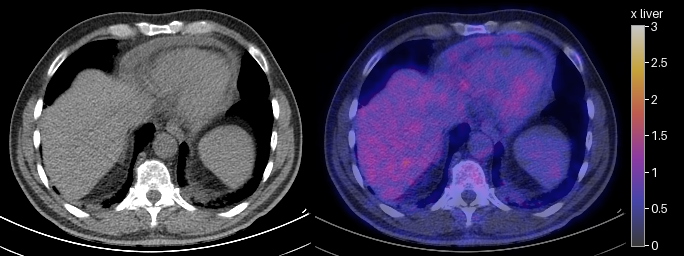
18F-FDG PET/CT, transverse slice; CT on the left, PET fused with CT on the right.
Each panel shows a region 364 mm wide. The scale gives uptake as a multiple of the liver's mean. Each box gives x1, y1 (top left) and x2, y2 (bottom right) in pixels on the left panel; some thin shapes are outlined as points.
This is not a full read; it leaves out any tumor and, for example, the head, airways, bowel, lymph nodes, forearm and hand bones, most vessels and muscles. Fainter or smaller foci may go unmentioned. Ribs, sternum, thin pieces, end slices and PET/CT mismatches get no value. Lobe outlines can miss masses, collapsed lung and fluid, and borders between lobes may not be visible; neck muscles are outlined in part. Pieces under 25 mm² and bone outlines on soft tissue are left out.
Lower chest and upper abdomen.
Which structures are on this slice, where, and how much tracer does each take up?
Liver x1=42 y1=69 x2=150 y2=197: here 1.0 times the whole liver's mean. Lower lobe of the left lung: outline 242,99 269,102 272,108 272,127 268,158 255,190 250,195 231,202 229,193 238,191 253,177 258,155 255,125 242,114 229,110 and x1=178 y1=145 x2=187 y2=185. Lower lobe of the right lung: outline 148,124 151,124 154,130 152,131 150,139 137,151 135,159 133,160 131,169 132,178 127,191 119,201 111,201 111,199 114,200 117,197 117,193 123,189 128,180 134,150 136,149 137,133 146,125 147,128. The middle lobe of the right lung is at outline 109,40 114,41 111,49 113,51 106,55 104,68 94,65 76,69 67,86 51,100 45,100 48,83 66,59 88,43, about 0.3 x liver. Upper lobe of the left lung, x1=238 y1=52 x2=269 y2=101, about 0.2 x liver. Spleen x1=198 y1=129 x2=254 y2=186: about 0.7 x liver. Heart muscle: x1=179 y1=54 x2=234 y2=121. The left ventricle is at x1=207 y1=61 x2=223 y2=85. The right ventricle is at x1=143 y1=48 x2=208 y2=94, about 0.7 x liver. Aorta, x1=152 y1=133 x2=178 y2=158, about 0.7 x liver. The IVC is at x1=129 y1=101 x2=151 y2=124, about 0.8 x liver. Left paraspinal muscles, x1=159 y1=210 x2=211 y2=232, about 0.3 x liver. Right paraspinal muscles x1=95 y1=210 x2=149 y2=231: about 0.3 x liver. The sternum is at x1=146 y1=25 x2=172 y2=34. Vertebrae (parts of two levels) x1=127 y1=161 x2=172 y2=209 and x1=147 y1=208 x2=159 y2=224: about 0.9 x liver. Right ribs: x1=48 y1=55 x2=63 y2=76 and x1=34 y1=100 x2=41 y2=118 and x1=34 y1=131 x2=39 y2=147 and x1=38 y1=165 x2=47 y2=187 and x1=115 y1=188 x2=135 y2=210 and x1=65 y1=204 x2=88 y2=216. Left ribs at x1=252 y1=50 x2=267 y2=72 and x1=272 y1=100 x2=278 y2=118 and x1=271 y1=132 x2=276 y2=149 and x1=263 y1=162 x2=272 y2=181 and x1=172 y1=189 x2=195 y2=210 and x1=220 y1=203 x2=247 y2=216.